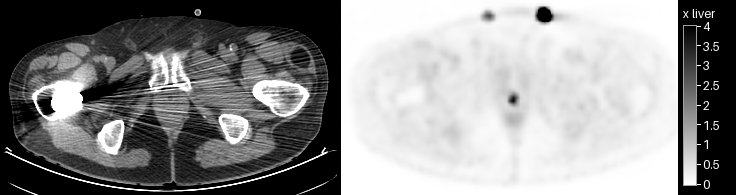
[18F]FDG PET/CT, axial view; left: CT; right: PET, darker meaning more uptake.
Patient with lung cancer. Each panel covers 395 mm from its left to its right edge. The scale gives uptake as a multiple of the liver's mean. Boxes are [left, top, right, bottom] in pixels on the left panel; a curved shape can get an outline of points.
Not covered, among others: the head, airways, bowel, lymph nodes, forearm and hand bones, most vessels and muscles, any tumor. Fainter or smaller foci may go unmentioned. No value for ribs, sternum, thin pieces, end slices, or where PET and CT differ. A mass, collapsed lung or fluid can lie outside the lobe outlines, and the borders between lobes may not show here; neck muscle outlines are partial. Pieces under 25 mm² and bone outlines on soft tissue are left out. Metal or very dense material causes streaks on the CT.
Pelvis.
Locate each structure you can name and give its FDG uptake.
Left femoral artery: [230, 45, 235, 50]. The right femoral artery is at [97, 55, 106, 61]. The right femoral vein is at [106, 58, 114, 66]. Left gluteus maximus [197, 130, 273, 166]: mean uptake 0.3 times the liver's. Right gluteus maximus outline 54,129 72,132 108,156 143,151 148,159 143,165 137,166 114,166 91,160 59,147 51,137: mean uptake 0.4 times the liver's. Left iliopsoas [242, 55, 265, 78]: mean uptake 0.5 times the liver's. The right iliopsoas is at [81, 64, 92, 75]. Left ischium, [219, 114, 247, 143], mean uptake 0.6 times the liver's. Left pubic body [170, 53, 191, 92]: mean uptake 0.6 times the liver's. The right hip bone is at [98, 120, 123, 153], mean uptake 0.7 times the liver's. Right pubic body, [147, 54, 168, 91], mean uptake 0.7 times the liver's. Left femur [253, 80, 308, 116]: mean uptake 0.4 times the liver's. Right femur, [32, 81, 82, 120], mean uptake 0.2 times the liver's.
There is increased uptake outside the named organs at [195, 7, 212, 22] and [144, 13, 150, 18] (highest among them: peak above 4 times the liver's mean, the top of the scale). Uptake is also increased at [168, 94, 176, 103] (peak uptake 3.9 times the liver's mean).